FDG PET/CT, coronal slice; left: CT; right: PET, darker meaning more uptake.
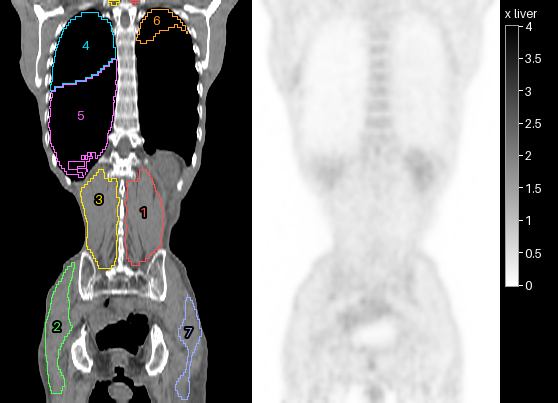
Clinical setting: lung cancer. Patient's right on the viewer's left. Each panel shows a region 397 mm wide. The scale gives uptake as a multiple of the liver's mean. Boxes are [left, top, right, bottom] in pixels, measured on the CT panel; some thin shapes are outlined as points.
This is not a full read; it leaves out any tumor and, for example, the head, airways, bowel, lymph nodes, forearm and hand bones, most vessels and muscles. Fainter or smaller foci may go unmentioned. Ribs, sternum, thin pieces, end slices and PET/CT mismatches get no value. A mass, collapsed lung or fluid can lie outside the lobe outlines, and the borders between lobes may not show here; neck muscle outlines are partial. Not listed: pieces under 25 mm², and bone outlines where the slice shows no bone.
The plane lies in the back part of the trunk.
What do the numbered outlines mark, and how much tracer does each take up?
1: left deep back muscles, mean uptake 0.4 times the liver's
2: right gluteus maximus, mean uptake 0.4 times the liver's
3: right deep back muscles, mean uptake 0.4 times the liver's
4: right upper lobe, mean uptake 0.1 times the liver's
5: right lower lobe, mean uptake 0.2 times the liver's
6: left upper lobe, mean uptake 0.2 times the liver's
7: left gluteus maximus, mean uptake 0.3 times the liver's
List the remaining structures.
Left lower lobe: [136, 25, 197, 161]; mean uptake 0.2 times the liver's
Left gluteus medius: [166, 259, 180, 318]; mean uptake 0.3 times the liver's
Left ilium: [147, 250, 166, 299]; mean uptake 0.7 times the liver's
Left hip bone: [145, 325, 168, 377]; mean uptake 0.5 times the liver's
Right ilium: [79, 253, 94, 299]; mean uptake 0.7 times the liver's
Right ischium: [71, 325, 92, 371]; mean uptake 0.5 times the liver's
Sacrum: [90, 262, 149, 299]; mean uptake 0.6 times the liver's
Left scapula: outline 213,0 220,0 220,2 208,19 207,65 206,68 203,68 202,62 207,52 207,22 201,11 186,11 185,6 192,6 193,9 207,9; mean uptake 0.4 times the liver's
Right scapula: outline 35,3 37,6 41,6 45,12 62,9 61,15 51,15 50,18 45,18 40,28 40,49 36,66 37,77 40,78 39,86 35,83 36,62 39,52 39,22 34,11; mean uptake 0.5 times the liver's
Vertebrae (parts of 16 levels): [103, 0, 109, 8] and [140, 0, 144, 2] and [112, 3, 135, 11] and [114, 12, 135, 30] and [116, 28, 134, 46] and [117, 47, 134, 58] and [118, 59, 134, 71] and [117, 72, 135, 83] and [117, 84, 135, 99] and [115, 100, 137, 115] and [114, 116, 138, 130] and [113, 134, 124, 146] and [126, 134, 138, 146] and [99, 150, 138, 174] and [108, 169, 112, 177] and [131, 172, 135, 177] and [120, 181, 124, 196] and [120, 200, 122, 211] and [118, 219, 123, 233] and [118, 237, 123, 252] and [118, 253, 122, 261]; mean uptake 0.8 times the liver's
Right ribs: [81, 6, 84, 8] and [102, 12, 109, 18] and [55, 25, 64, 36] and [112, 28, 115, 33] and [50, 44, 55, 52] and [47, 59, 52, 68] and [45, 75, 50, 86] and [46, 94, 50, 102] and [45, 112, 48, 121] and [45, 131, 48, 143] and [109, 134, 111, 140] and [52, 153, 55, 165] and [65, 175, 69, 183]
Left ribs: [136, 9, 144, 18] and [176, 12, 186, 18] and [136, 28, 138, 33] and [188, 28, 195, 36] and [194, 47, 199, 55] and [196, 62, 202, 74] and [197, 84, 202, 96] and [197, 106, 201, 118] and [197, 128, 201, 140] and [140, 137, 143, 143] and [192, 153, 196, 165] and [178, 181, 182, 190]